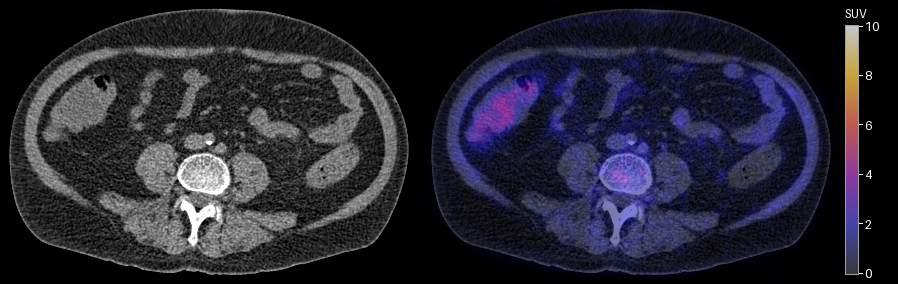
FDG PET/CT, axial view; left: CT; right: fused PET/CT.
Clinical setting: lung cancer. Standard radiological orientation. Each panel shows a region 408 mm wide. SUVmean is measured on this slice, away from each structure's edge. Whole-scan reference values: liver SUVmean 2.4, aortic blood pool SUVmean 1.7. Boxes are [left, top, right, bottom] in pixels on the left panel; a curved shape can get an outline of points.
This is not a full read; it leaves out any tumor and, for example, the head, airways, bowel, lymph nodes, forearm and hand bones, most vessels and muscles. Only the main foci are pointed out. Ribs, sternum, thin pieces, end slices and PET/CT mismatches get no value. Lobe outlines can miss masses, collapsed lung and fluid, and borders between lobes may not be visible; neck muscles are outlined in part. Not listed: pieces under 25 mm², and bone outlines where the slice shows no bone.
Abdomen.
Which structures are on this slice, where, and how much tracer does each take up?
Outlined structures:
Left common iliac artery: [215, 142, 226, 152]
Right common iliac artery: [204, 133, 214, 144]
Inferior vena cava: [184, 133, 203, 149]
Left deep back muscles: [203, 215, 266, 255]; SUVmean 0.9
Right deep back muscles: [127, 207, 186, 251]; SUVmean 0.9
Left psoas: [233, 153, 266, 200]; SUVmean 0.9
Right psoas: [139, 144, 175, 191]; SUVmean 0.9
Vertebrae (parts of two levels): [176, 153, 229, 194] and outline 183,202 188,202 195,213 209,205 214,207 214,215 204,218 198,224 195,243 189,241 192,234 189,215 179,207 and [216, 207, 222, 221]; SUVmean 2.2
There is also increased uptake at [74, 100, 87, 118] (peak SUV 4.3 in this picture), outside the named organs.